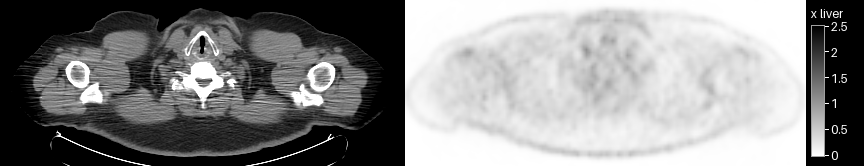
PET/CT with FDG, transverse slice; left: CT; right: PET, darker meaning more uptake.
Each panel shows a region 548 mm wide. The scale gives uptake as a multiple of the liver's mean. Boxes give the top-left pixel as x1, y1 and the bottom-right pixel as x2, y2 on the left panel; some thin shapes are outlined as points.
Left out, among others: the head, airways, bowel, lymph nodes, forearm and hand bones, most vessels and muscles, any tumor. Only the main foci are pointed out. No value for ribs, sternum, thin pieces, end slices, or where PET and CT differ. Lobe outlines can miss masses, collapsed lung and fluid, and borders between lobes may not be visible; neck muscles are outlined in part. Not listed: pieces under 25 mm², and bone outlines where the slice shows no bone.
The slice passes through the lower neck.
On this slice:
Left deep back muscles (part): x1=209 y1=92 x2=228 y2=112; mean uptake 0.5 times the liver's
Right deep back muscles (part): x1=175 y1=91 x2=196 y2=111; mean uptake 0.5 times the liver's
Left clavicle: x1=292 y1=93 x2=300 y2=103
Left humerus: x1=308 y1=62 x2=334 y2=92; mean uptake 0.3 times the liver's
Right humerus: x1=66 y1=60 x2=89 y2=87; mean uptake 0.5 times the liver's
Left scapula: x1=300 y1=85 x2=321 y2=104; mean uptake 0.5 times the liver's
Right scapula: x1=81 y1=84 x2=100 y2=101
Vertebrae (parts of three levels): x1=194 y1=63 x2=210 y2=70 and outline 192,67 203,71 211,67 216,75 226,72 230,74 222,79 221,86 209,92 203,105 197,92 192,87 185,86 183,77 176,73 189,75 and x1=228 y1=79 x2=233 y2=86 and x1=172 y1=80 x2=182 y2=89